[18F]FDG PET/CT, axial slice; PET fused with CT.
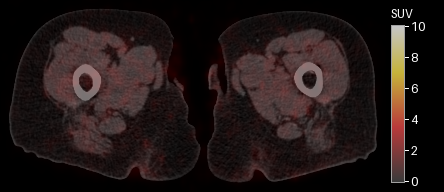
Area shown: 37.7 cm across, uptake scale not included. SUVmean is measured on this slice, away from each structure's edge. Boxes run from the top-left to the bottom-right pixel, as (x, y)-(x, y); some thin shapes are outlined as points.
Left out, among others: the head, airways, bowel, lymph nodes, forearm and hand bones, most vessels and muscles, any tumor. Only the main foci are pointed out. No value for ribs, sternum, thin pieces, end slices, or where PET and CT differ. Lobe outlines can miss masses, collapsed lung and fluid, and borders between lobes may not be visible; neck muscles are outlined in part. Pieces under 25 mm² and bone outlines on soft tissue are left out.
Upper thighs.
Left gluteus maximus, (308, 119)-(325, 145), mean SUV 0.6. The right gluteus maximus is at (71, 119)-(107, 150), mean SUV 0.7. Left femur (294, 62)-(322, 97): mean SUV 0.4. Right femur, (73, 64)-(100, 100), mean SUV 0.7.